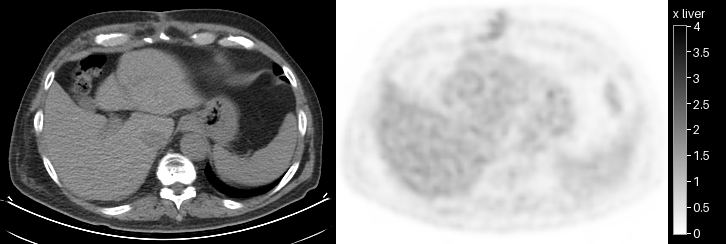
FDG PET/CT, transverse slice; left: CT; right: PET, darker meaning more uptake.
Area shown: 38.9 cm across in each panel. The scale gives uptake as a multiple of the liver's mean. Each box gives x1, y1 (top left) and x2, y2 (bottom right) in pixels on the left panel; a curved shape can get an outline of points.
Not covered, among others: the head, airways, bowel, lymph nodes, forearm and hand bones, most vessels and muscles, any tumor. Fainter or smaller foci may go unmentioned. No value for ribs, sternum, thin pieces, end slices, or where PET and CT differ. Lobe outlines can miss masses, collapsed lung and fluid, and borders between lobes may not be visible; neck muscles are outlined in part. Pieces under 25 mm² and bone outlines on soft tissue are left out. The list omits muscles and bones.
Level of the lung bases and upper abdomen.
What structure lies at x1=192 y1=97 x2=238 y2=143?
Stomach with its contents, about 0.9 x liver.
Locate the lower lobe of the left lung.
Outline 209,165 218,179 236,188 255,189 279,180 267,191 254,196 229,197 207,178 205,169.
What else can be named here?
Aorta: x1=181 y1=134 x2=208 y2=160; about 0.8 x liver
Gallbladder: x1=76 y1=93 x2=95 y2=110
IVC: x1=143 y1=131 x2=164 y2=147; about 1.0 x liver
Upper lobe of the left lung: x1=274 y1=65 x2=282 y2=74
Spleen: x1=214 y1=113 x2=296 y2=184; about 0.8 x liver
Portal or splenic vein: x1=111 y1=117 x2=121 y2=125
Liver: x1=43 y1=51 x2=201 y2=200; here 1.0 times the whole liver's mean